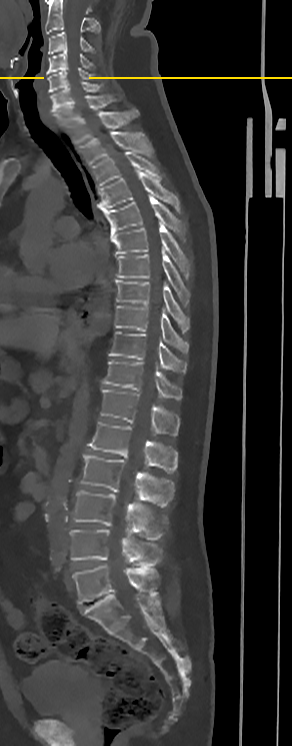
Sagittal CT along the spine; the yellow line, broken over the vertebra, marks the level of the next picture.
The line runs through the body of C5.
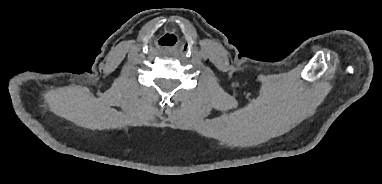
CT, axial slice, soft-tissue window.
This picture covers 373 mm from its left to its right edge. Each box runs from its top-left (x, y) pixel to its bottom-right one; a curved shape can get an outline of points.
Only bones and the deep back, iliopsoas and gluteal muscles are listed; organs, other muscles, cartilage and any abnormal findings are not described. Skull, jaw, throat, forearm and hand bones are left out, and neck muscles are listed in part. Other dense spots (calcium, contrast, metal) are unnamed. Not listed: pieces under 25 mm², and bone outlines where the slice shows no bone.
| Structure | Location |
|---|---|
| C5 vertebra | (136, 59) to (199, 106) |
| left clavicle | (293, 48) to (327, 81) |
| left scapula | (326, 48) to (356, 87) |